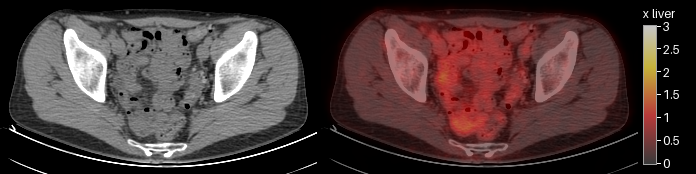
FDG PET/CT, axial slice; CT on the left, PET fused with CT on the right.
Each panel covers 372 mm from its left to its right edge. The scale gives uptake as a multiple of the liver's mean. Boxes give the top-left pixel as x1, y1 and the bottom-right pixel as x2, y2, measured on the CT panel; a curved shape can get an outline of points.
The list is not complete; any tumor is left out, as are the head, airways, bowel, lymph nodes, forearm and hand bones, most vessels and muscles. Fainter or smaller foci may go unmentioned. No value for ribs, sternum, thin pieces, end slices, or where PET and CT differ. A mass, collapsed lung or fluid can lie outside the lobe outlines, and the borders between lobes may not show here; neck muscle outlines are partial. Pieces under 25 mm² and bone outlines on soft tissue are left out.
The slice passes through the pelvis.
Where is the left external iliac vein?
At x1=197 y1=44 x2=207 y2=59.
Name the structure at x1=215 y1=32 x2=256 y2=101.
Left ilium, mean uptake 0.4 times the liver's.
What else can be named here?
Right external iliac vein: x1=112 y1=40 x2=123 y2=54
Right gluteus maximus: outline 29,86 108,122 121,135 127,148 119,148 80,129 44,118 33,105; mean uptake 0.3 times the liver's
Right gluteus medius: x1=24 y1=31 x2=57 y2=94; mean uptake 0.3 times the liver's
Right gluteus minimus: outline 51,27 58,30 60,54 77,89 62,80 48,58 46,44; mean uptake 0.3 times the liver's
Right ilium: x1=64 y1=29 x2=105 y2=101; mean uptake 0.5 times the liver's
Left gluteus minimus: outline 266,35 273,37 271,61 252,88 239,95 261,55 262,39; mean uptake 0.2 times the liver's
Left gluteus maximus: x1=192 y1=96 x2=289 y2=148; mean uptake 0.3 times the liver's
Left iliopsoas: x1=210 y1=22 x2=255 y2=58; mean uptake 0.3 times the liver's
Right external iliac artery: x1=108 y1=33 x2=115 y2=41
Sacrum: x1=128 y1=140 x2=186 y2=156
Left external iliac artery: x1=204 y1=37 x2=211 y2=45
Left gluteus medius: x1=237 y1=36 x2=294 y2=104; mean uptake 0.3 times the liver's
Right iliopsoas: x1=67 y1=19 x2=107 y2=54; mean uptake 0.5 times the liver's